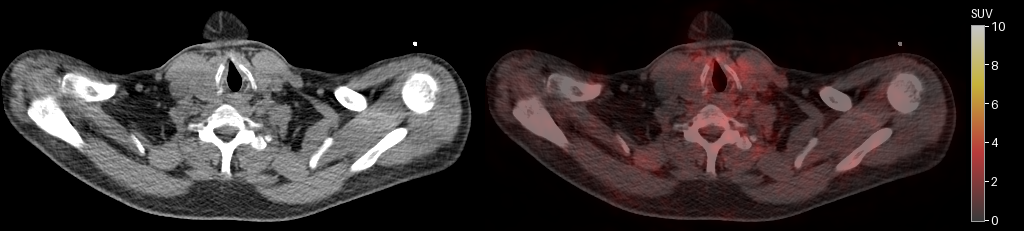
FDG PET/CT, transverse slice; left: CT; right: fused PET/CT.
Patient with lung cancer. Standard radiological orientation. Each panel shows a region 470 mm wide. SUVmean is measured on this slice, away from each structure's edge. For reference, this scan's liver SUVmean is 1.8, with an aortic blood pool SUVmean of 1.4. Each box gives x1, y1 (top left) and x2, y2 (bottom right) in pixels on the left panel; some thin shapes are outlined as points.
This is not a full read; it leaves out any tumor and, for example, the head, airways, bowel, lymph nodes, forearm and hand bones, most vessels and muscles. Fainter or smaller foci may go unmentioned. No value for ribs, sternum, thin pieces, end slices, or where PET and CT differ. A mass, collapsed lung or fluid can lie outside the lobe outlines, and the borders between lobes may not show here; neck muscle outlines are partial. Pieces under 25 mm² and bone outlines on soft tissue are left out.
The slice passes through the lower neck.
Structures:
- Left deep back muscles (part): x1=235 y1=146 x2=267 y2=177; SUVmean 0.9
- Right deep back muscles (part): x1=188 y1=143 x2=219 y2=173; SUVmean 0.8
- Left clavicle: x1=335 y1=87 x2=370 y2=110; SUVmean 0.5
- Right clavicle: x1=62 y1=75 x2=116 y2=100; SUVmean 0.6
- Left humerus: x1=401 y1=72 x2=438 y2=115; SUVmean 0.7
- Left scapula: outline 397,128 408,129 402,139 383,151 369,166 351,170 360,158; SUVmean 1.1
- Right scapula: x1=30 y1=68 x2=83 y2=146; SUVmean 0.8
- Vertebrae (parts of three levels): x1=217 y1=104 x2=233 y2=109 and outline 229,109 259,124 251,126 244,119 243,128 223,123 211,129 223,143 233,140 240,132 253,133 250,142 234,146 228,163 230,176 221,171 223,154 220,147 211,140 201,139 200,133 189,126 200,123 207,126 211,115 222,115 and x1=252 y1=137 x2=265 y2=148